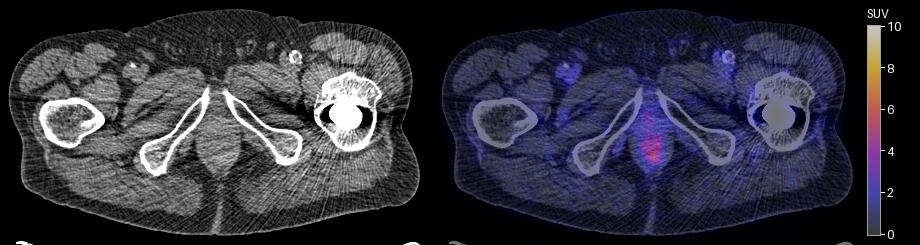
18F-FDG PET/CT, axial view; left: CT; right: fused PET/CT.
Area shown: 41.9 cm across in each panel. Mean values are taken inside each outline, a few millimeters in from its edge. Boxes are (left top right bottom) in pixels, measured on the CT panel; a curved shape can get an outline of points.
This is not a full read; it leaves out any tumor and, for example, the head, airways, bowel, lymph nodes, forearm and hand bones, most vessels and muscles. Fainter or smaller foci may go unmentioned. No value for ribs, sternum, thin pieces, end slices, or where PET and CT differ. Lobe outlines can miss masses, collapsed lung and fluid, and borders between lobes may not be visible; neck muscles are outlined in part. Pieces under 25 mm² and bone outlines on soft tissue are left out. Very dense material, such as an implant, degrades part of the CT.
The slice passes through the pelvis.
| Structure | Location | Uptake |
|---|---|---|
| right femoral artery | (124 64 133 74) | - |
| left gluteus maximus | (240 152 387 212) | SUVmean about 0.6 |
| right gluteus maximus | (50 155 199 212) | SUVmean about 0.6 |
| left iliopsoas | (306 64 330 88) | SUVmean about 0.8 |
| right iliopsoas | (86 75 119 100) | SUVmean about 0.8 |
| left inferior pubic (ischiopubic) ramus and ischium | outline 224,89 242,101 266,126 299,133 302,143 296,162 281,165 275,160 272,150 232,114 224,100 | SUVmean about 0.6 |
| right inferior pubic (ischiopubic) ramus and ischium | outline 206,89 208,103 202,117 174,147 166,161 165,172 154,176 141,162 141,147 168,135 | SUVmean about 0.7 |
| left femur | (315 72 381 151) | SUVmean about 0.5 |
| right femur | (38 98 104 147) | SUVmean about 0.5 |
Further areas of uptake in the abdomen or pelvis: (210 142 225 159); peak SUV 4.9 in this picture.